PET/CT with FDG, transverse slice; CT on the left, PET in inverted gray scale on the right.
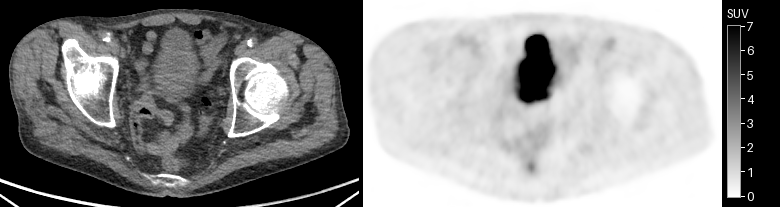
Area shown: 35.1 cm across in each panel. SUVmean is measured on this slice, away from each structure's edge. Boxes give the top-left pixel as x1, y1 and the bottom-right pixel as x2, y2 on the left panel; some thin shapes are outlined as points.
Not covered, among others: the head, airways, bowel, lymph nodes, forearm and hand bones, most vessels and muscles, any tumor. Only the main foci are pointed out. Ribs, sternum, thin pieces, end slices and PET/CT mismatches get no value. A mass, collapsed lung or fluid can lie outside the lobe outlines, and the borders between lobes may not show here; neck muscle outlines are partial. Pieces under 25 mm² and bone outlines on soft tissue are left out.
The slice passes through the pelvis.
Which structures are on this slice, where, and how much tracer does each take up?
Anatomy and uptake:
Urinary bladder: x1=154 y1=29 x2=197 y2=93; peak above SUV 7, the top of the scale
Left external iliac or femoral artery: x1=247 y1=37 x2=257 y2=47
Right external iliac or femoral artery: x1=99 y1=31 x2=111 y2=41
Left external iliac or femoral vein: x1=235 y1=43 x2=246 y2=56
Right external iliac or femoral vein: x1=110 y1=40 x2=120 y2=55
Left gluteus maximus: outline 329,124 333,129 330,139 316,148 247,165 216,180 202,179 208,170 235,154 280,140 309,136; SUVmean 0.8
Right gluteus maximus: outline 29,110 114,154 141,179 129,179 89,159 46,145 32,129; SUVmean 0.8
Left gluteus medius: x1=294 y1=76 x2=330 y2=136; SUVmean 0.8
Right gluteus medius: x1=13 y1=43 x2=54 y2=115; SUVmean 0.8
Left gluteus minimus: outline 307,66 312,67 314,73 309,98 298,117 291,124 283,125 282,119 298,96; SUVmean 0.8
Right gluteus minimus: outline 47,39 54,46 57,76 78,113 61,105 43,78 40,54; SUVmean 0.8
Left iliopsoas: x1=248 y1=37 x2=293 y2=61; SUVmean 0.9
Right iliopsoas: x1=61 y1=24 x2=108 y2=56; SUVmean 1.0
Left ilium and acetabulum: x1=228 y1=58 x2=278 y2=137; SUVmean 0.9
Right ilium and acetabulum: x1=62 y1=39 x2=117 y2=126; SUVmean 1.1
Sacrum: x1=145 y1=174 x2=187 y2=185
Left femur: x1=245 y1=73 x2=287 y2=112; SUVmean 0.3